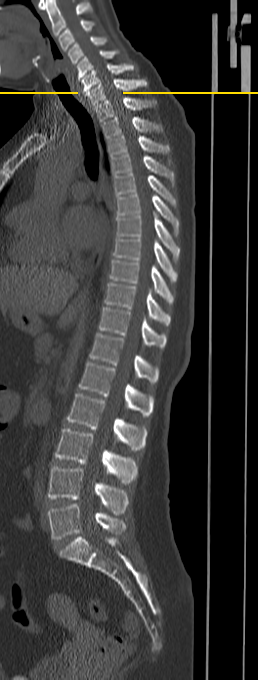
Sagittal CT along the spine; the yellow line, broken over the vertebra, marks the level of the next picture.
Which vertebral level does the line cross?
The line crosses the C7 vertebral body.
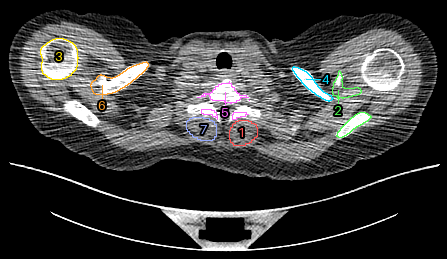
CT, axial slice, soft-tissue window.
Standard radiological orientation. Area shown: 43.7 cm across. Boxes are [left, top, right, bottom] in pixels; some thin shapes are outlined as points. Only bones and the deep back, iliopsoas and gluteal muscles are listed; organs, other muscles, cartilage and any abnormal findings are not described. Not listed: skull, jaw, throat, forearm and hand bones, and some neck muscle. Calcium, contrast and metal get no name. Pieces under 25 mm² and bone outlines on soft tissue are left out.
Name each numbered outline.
1: left deep back muscles
2: left scapula
3: right humerus
4: left clavicle
5: C7 vertebra
6: right clavicle
7: right deep back muscles
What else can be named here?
Part of T1: [187, 104, 214, 116] and [235, 106, 260, 117]
Left humerus: [360, 48, 404, 91]
Right scapula: [64, 100, 98, 126] and [79, 78, 92, 87]